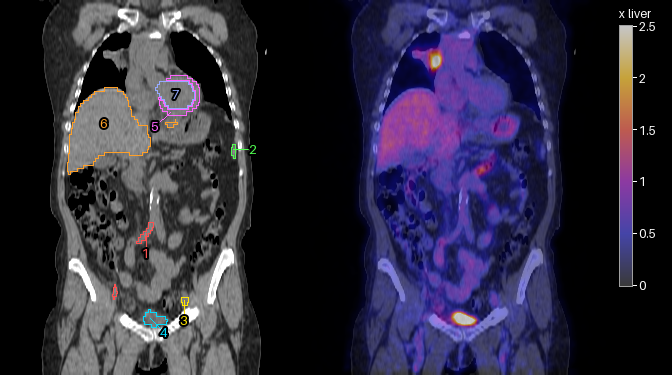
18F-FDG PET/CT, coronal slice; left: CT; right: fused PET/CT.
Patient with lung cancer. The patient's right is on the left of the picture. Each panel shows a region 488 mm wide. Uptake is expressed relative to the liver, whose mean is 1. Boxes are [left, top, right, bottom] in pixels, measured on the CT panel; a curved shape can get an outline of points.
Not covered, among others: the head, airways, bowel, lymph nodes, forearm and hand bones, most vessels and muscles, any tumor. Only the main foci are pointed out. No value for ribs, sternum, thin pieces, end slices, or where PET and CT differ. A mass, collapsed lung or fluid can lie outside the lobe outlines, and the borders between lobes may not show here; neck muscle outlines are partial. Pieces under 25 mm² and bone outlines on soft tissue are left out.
The plane lies in the middle of the trunk.
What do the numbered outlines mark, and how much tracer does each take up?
1: right iliac or femoral artery
2: spleen
3: left external iliac or femoral vein
4: urinary bladder, peak over 2.5 x liver, where the scale ends
5: myocardium
6: liver, mean uptake on this slice 1.0 times the whole liver's mean
7: left ventricle, mean uptake 0.7 times the liver's
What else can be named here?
Gallbladder: [94, 153, 115, 168]; mean uptake 0.6 times the liver's
Left lower lobe: [205, 91, 230, 118]
Right lower lobe: outline 99,78 109,78 110,81 117,81 118,84 123,84 124,90 121,90 120,86 98,86 97,90 91,90 84,99 81,99 78,105 83,81 98,81
Right middle lobe: [84, 62, 125, 83]; mean uptake 0.3 times the liver's
Left upper lobe: [171, 31, 224, 93]; mean uptake 0.2 times the liver's
Right upper lobe: outline 124,31 130,37 127,46 121,46 120,49 111,49 110,46 107,46 106,49 101,50 101,55 104,59 112,59 112,61 101,61 100,65 93,65 92,68 89,68 93,56 99,47 108,40 110,34 123,34; mean uptake 0.3 times the liver's
Pancreas: [121, 162, 144, 186] and [170, 150, 184, 158]; mean uptake 0.6 times the liver's
Stomach: [159, 112, 210, 143]; mean uptake 0.7 times the liver's
Right atrium: [125, 72, 155, 111]; mean uptake 0.8 times the liver's
Aorta: [138, 34, 161, 83] and [149, 187, 158, 221]; mean uptake 0.7 times the liver's
Left common iliac artery: [155, 222, 163, 240]
Left external iliac artery: [182, 291, 187, 296]
Right external iliac or femoral vein: [113, 297, 117, 305]
Inferior vena cava: [135, 112, 148, 124] and [136, 212, 138, 218]
Portal and splenic vein: [118, 153, 142, 161] and [162, 153, 168, 158]
Pulmonary artery: [155, 53, 166, 68]; mean uptake 0.7 times the liver's
Left gluteus medius: [227, 269, 240, 311]; mean uptake 0.2 times the liver's
Right gluteus medius: [64, 284, 74, 308]
Left gluteus minimus: [218, 272, 229, 315]; mean uptake 0.2 times the liver's
Right gluteus minimus: [74, 275, 85, 302]; mean uptake 0.3 times the liver's
Left iliopsoas: [190, 259, 216, 340]; mean uptake 0.2 times the liver's
Right iliopsoas: [89, 272, 111, 340]; mean uptake 0.3 times the liver's
Left acetabulum and pubic bone: outline 195,306 197,309 195,318 187,321 186,324 180,324 175,330 171,330 170,333 163,337 163,340 154,340 154,328 165,328 166,325 172,325 175,319 181,315 181,312 184,312 185,309 194,309; mean uptake 0.5 times the liver's
Left ilium: outline 223,250 231,250 233,256 232,265 226,265 221,272 215,287 213,302 208,302 210,284; mean uptake 0.4 times the liver's
Right ilium: outline 71,259 79,259 81,262 82,268 85,269 88,280 93,287 95,299 91,299 90,291 79,272 72,271 69,268; mean uptake 0.5 times the liver's
Right pubic bone: outline 121,316 128,316 136,325 149,328 152,340 144,340 144,337 140,336 136,330 132,330 131,327 126,327 125,324 122,324 120,321; mean uptake 0.6 times the liver's
Left clavicle: [162, 12, 180, 27]; mean uptake 0.4 times the liver's
Right clavicle: [118, 9, 137, 24]; mean uptake 0.4 times the liver's
Right ribs: [104, 34, 108, 40] and [92, 50, 96, 55] and [84, 62, 88, 71] and [78, 78, 82, 83] and [75, 91, 79, 96] and [70, 103, 74, 111] and [66, 122, 69, 130] and [64, 144, 67, 152]
Left ribs: [176, 22, 182, 30] and [193, 34, 198, 40] and [208, 47, 212, 52] and [216, 59, 220, 65] and [222, 75, 226, 80] and [226, 87, 229, 96] and [230, 103, 234, 111] and [234, 119, 238, 127] and [238, 141, 241, 149] and [239, 169, 242, 174]
A focus of increased uptake lies in the chest, right of the midline, next to the right middle lobe, at [120, 50, 132, 71]; peak over 2.5 x liver, where the scale ends.